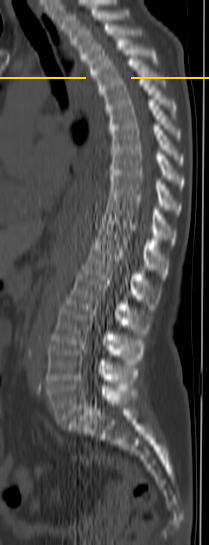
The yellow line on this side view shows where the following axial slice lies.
The slice is at T5.
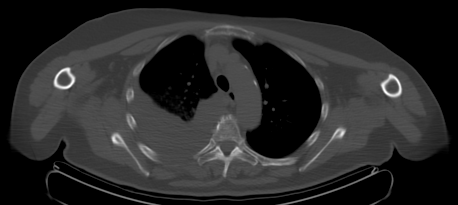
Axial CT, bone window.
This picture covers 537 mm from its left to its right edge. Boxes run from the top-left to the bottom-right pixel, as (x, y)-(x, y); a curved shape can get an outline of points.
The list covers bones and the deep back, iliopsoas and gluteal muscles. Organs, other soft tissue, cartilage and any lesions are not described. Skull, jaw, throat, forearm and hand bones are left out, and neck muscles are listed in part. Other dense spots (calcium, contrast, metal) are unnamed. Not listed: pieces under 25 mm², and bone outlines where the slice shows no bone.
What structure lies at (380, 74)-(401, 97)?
Left humerus.
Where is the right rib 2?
At (157, 36)-(175, 50).
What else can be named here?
Right rib 3: (133, 62)-(143, 76)
Left rib 6: outline (242, 142) (263, 157) (270, 159) (294, 158) (295, 161) (290, 164) (264, 165) (243, 149)
Left rib 4: (322, 103)-(327, 120)
Left rib 2: (288, 51)-(305, 66)
Left rib 3: (315, 78)-(323, 90)
Right paraspinal muscles: (193, 161)-(222, 178)
Left rib 5: (306, 131)-(319, 146)
Sternum: (208, 24)-(249, 36)
Left scapula: outline (340, 126) (345, 128) (342, 136) (332, 140) (305, 168) (300, 169) (318, 153)
Right rib 4: (126, 88)-(132, 102)
Right rib 6: (138, 144)-(157, 161) and (193, 139)-(213, 158)
T5: (213, 116)-(240, 142) and (222, 157)-(232, 176)
Right rib 5: (126, 114)-(135, 129)
Left paraspinal muscles: (230, 160)-(256, 176)
Part of T6: (198, 146)-(256, 164)
Right scapula: outline (115, 131) (119, 132) (132, 154) (148, 171) (148, 174) (145, 174) (140, 169) (135, 160) (123, 147) (114, 144) (112, 133)
Right humerus: (54, 67)-(75, 89)